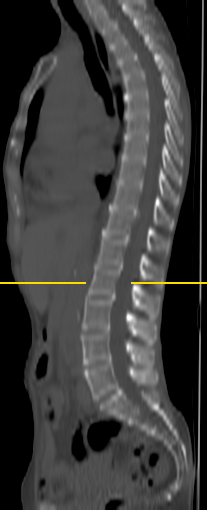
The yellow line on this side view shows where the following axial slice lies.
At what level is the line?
The slice is at L2.
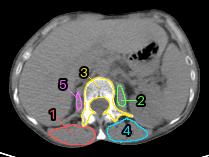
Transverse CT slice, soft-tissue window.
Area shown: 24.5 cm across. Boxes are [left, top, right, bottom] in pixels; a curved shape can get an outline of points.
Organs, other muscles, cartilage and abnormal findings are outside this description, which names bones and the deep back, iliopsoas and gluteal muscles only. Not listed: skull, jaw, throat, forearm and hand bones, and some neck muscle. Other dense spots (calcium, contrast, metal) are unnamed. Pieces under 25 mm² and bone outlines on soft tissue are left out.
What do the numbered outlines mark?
1: right deep back muscles
2: left psoas
3: L2 vertebra
4: left deep back muscles
5: right psoas
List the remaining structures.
Part of L1: [98, 131, 104, 139] and [89, 116, 94, 122]
Left 8th rib: [185, 57, 191, 63]
Left 9th rib: [191, 71, 194, 78]
Left 10th rib: [190, 89, 193, 100]
Right 8th rib: [23, 53, 29, 59]
Right 9th rib: [16, 64, 21, 73]
Right 10th rib: [14, 89, 17, 102]
Right 11th rib: [28, 117, 36, 124]